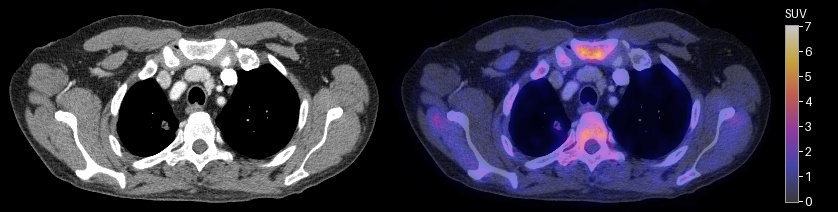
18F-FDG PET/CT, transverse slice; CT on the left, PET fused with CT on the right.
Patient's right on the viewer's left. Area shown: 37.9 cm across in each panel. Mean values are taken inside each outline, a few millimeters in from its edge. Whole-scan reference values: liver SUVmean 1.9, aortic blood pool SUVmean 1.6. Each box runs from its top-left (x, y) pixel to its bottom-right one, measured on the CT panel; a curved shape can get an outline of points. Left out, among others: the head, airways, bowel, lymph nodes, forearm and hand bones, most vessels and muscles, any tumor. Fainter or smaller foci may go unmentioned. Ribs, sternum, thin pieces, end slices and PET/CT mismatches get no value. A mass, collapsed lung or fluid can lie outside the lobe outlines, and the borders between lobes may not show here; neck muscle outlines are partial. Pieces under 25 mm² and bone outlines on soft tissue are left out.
Thoracic level.
On this slice:
- Left upper lobe: (216, 66) to (299, 157); SUVmean 0.4, well below the liver
- Right upper lobe: (118, 78) to (177, 156); SUVmean 0.5, well below the liver
- Left thyroid lobe: (198, 70) to (213, 92)
- Right thyroid lobe: (184, 69) to (197, 81)
- Left deep back muscles: (204, 161) to (237, 183); SUVmean 1.2
- Right deep back muscles: (164, 161) to (195, 183); SUVmean 1.1
- Left clavicle: (220, 54) to (231, 67)
- Right clavicle: (162, 45) to (179, 66)
- Left scapula: outline (333, 108) (340, 108) (342, 112) (329, 122) (324, 141) (305, 160) (303, 168) (307, 174) (286, 183) (286, 176) (300, 167) (310, 151) (322, 139) (327, 113)
- Right scapula: outline (59, 110) (70, 112) (75, 117) (78, 139) (95, 162) (123, 173) (123, 186) (104, 172) (96, 172) (87, 178) (76, 173) (86, 163) (71, 128) (55, 117); SUVmean 1.5
- Sternum: (177, 39) to (226, 59)
- Vertebrae (parts of two levels): (190, 112) to (208, 119) and (167, 118) to (231, 170)
- Right ribs: (139, 61) to (155, 79) and (112, 86) to (125, 114) and outline (180, 132) (181, 142) (173, 147) (164, 159) (143, 168) (135, 165) (136, 161) (152, 157) (162, 151) and (110, 137) to (120, 156)
- Left ribs: (242, 52) to (258, 69) and (269, 55) to (286, 74) and (300, 101) to (306, 128) and (217, 134) to (221, 142) and (264, 147) to (294, 165)
Focal uptake at the edge of the sternum, at (187, 48) to (211, 61): peak SUV 5.3 in this picture. A focus of increased uptake lies in the spine, at (191, 131) to (196, 137); peak SUV 4.3 in this picture. Focal uptake in the chest, left of the midline, next to the spine and the left upper lobe, at (215, 131) to (216, 142): peak SUV 3.4 in this picture. Focal uptake in the chest, near the midline, next to the spine, at (192, 138) to (205, 150): peak SUV 3.3 in this picture. At the edge of a vertebra, degenerative change or muscle can take up FDG; infection, inflammation or a tumor can look the same.